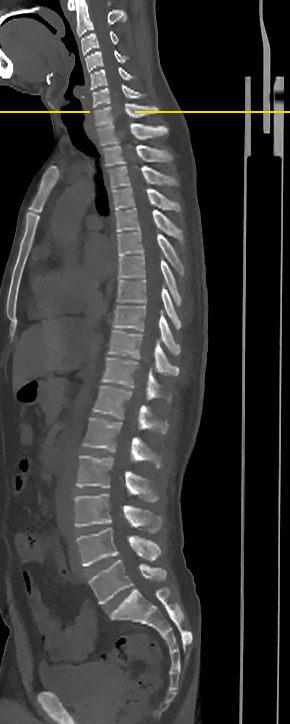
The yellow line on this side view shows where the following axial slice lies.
The slice is at C7.
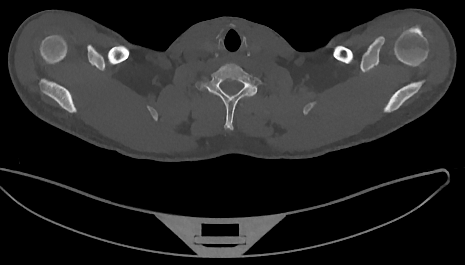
CT, axial slice, bone window.
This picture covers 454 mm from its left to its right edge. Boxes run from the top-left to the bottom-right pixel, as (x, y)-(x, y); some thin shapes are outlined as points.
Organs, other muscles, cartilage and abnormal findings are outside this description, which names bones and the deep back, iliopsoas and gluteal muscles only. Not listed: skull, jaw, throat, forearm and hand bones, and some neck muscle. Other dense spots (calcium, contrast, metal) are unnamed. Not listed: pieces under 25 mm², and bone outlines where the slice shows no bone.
C7 vertebra at outline (226, 64) (235, 64) (258, 79) (248, 79) (248, 84) (256, 88) (256, 94) (243, 97) (236, 104) (232, 127) (226, 126) (226, 107) (222, 99) (208, 94) (205, 83) (197, 86). Left clavicle: (331, 42)-(351, 61). The right clavicle is at (110, 44)-(130, 63). The left humerus is at (392, 21)-(430, 69). Right humerus at (36, 30)-(70, 70). Left scapula at (360, 35)-(390, 74) and outline (408, 85) (416, 85) (417, 89) (396, 109) (380, 115) (378, 113) (395, 91). Right scapula at (42, 82)-(79, 115) and (77, 39)-(107, 72). Left deep back muscles (part): (238, 100)-(266, 132). Right deep back muscles (part) at (195, 97)-(223, 127).